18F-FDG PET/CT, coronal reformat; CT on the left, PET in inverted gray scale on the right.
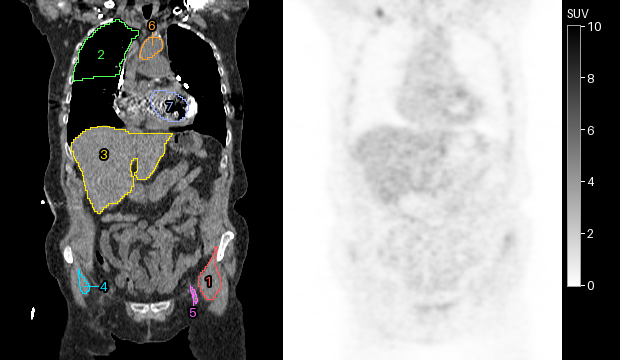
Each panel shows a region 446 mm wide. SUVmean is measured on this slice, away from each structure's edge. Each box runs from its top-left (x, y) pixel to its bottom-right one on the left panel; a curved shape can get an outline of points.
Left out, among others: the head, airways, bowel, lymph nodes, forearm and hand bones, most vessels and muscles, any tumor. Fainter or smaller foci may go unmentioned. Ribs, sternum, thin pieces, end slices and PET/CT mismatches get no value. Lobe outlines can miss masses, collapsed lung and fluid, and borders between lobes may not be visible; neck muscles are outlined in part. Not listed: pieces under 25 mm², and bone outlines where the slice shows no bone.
The plane lies in the middle of the trunk.
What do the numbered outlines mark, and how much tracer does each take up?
1: left iliopsoas, SUVmean 1.0
2: right upper lobe, SUVmean 0.3
3: liver, SUVmean 2.2
4: right iliopsoas
5: left external iliac or femoral artery
6: aorta, SUVmean 1.6
7: left ventricle, SUVmean 1.7
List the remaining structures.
Gallbladder: (107, 204) to (112, 207)
Left lower lobe: (176, 88) to (225, 143); SUVmean 0.4
Right lower lobe: (67, 101) to (121, 143); SUVmean 0.3
Right middle lobe: (69, 75) to (119, 117); SUVmean 0.3
Left upper lobe: (167, 24) to (219, 102); SUVmean 0.3
Stomach: (148, 161) to (187, 200) and (169, 131) to (201, 155) and (132, 195) to (143, 198); SUVmean 1.3
Left thyroid lobe: (152, 6) to (157, 16)
Right thyroid lobe: (136, 6) to (141, 10)
Myocardium: outline (167, 84) (175, 84) (183, 92) (193, 97) (197, 107) (196, 113) (187, 123) (182, 125) (159, 125) (158, 123) (153, 123) (150, 105) (160, 118) (168, 122) (180, 122) (188, 113) (189, 105) (186, 97) (179, 95) (175, 91) (162, 89); SUVmean 1.9
Right atrium: (115, 82) to (148, 123); SUVmean 1.6
Right ventricle: (149, 118) to (154, 125)
Right external iliac or femoral artery: (100, 296) to (102, 301)
Inferior vena cava: (126, 124) to (141, 132)
Pulmonary artery: (139, 56) to (167, 76); SUVmean 1.5
Left gluteus minimus: (224, 249) to (229, 254)
Left ilium: (216, 231) to (232, 260); SUVmean 2.0
Left pubic bone near the pubic tubercle: (151, 302) to (168, 312); SUVmean 2.2
Right pubic bone near the pubic tubercle: (131, 304) to (148, 312); SUVmean 2.0
Right ilium: (63, 246) to (72, 261)
Left clavicle: (173, 6) to (181, 14)
Right clavicle: (104, 0) to (113, 8)
Right humerus: (58, 2) to (62, 6)
Right ribs: (101, 19) to (111, 23) and (87, 30) to (93, 35) and (76, 43) to (81, 50) and (73, 58) to (77, 63) and (69, 77) to (72, 83) and (66, 94) to (70, 102) and (63, 114) to (67, 123) and (65, 142) to (70, 156) and (66, 165) to (68, 168)
Left ribs: (178, 22) to (189, 29) and (197, 34) to (203, 38) and (210, 43) to (215, 48) and (214, 54) to (218, 59) and (218, 67) to (222, 74) and (220, 84) to (225, 93) and (224, 105) to (227, 113) and (226, 129) to (229, 143) and (221, 156) to (225, 166)
A focus of increased uptake lies in the lower neck or upper chest, right of the midline, at (93, 9) to (99, 16); peak SUV 4.5 in this picture.